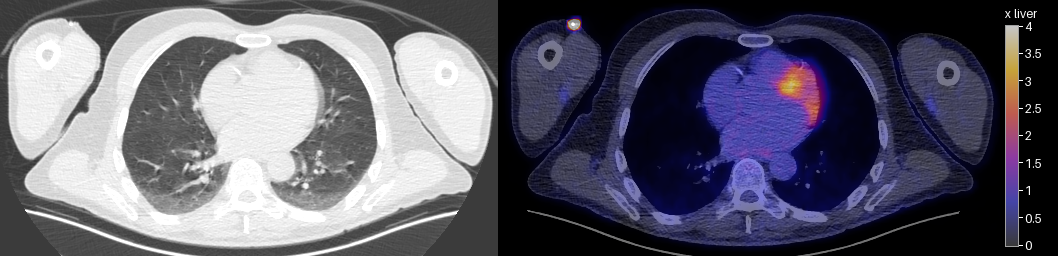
FDG PET/CT, transverse slice (lung window); CT on the left, PET fused with CT on the right.
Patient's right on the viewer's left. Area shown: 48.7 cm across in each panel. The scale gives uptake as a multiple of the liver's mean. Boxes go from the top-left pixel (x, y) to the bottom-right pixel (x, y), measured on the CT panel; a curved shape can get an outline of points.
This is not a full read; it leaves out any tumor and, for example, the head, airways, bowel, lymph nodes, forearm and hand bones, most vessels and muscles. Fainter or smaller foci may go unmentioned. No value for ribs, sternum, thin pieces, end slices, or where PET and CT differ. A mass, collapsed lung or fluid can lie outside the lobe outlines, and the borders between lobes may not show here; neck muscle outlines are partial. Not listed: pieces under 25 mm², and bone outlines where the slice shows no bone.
The slice passes through the chest.
The left lower lobe is at (271, 134) to (376, 211), mean uptake 0.3 times the liver's. Right lower lobe (122, 131) to (230, 214): mean uptake 0.3 times the liver's. Right middle lobe (124, 37) to (246, 140): mean uptake 0.2 times the liver's. The left upper lobe is at (278, 40) to (376, 143), mean uptake 0.2 times the liver's. Myocardium, (274, 69) to (319, 131), mean uptake 2.8 times the liver's. The left atrium is at (223, 113) to (296, 152), mean uptake 0.8 times the liver's. The right atrium is at (201, 66) to (237, 125), mean uptake 0.8 times the liver's. Left ventricle (269, 93) to (303, 125): mean uptake 0.8 times the liver's. Right ventricle, (249, 52) to (294, 85), mean uptake 1.0 times the liver's. Aorta (267, 154) to (295, 182) and (236, 83) to (261, 111): mean uptake 0.8 times the liver's. The left deep back muscles are at (250, 212) to (291, 232), mean uptake 0.4 times the liver's. Right deep back muscles, (200, 212) to (240, 231), mean uptake 0.3 times the liver's. The left humerus is at (435, 60) to (457, 85), mean uptake 0.2 times the liver's. Right humerus (35, 40) to (60, 69): mean uptake 0.1 times the liver's. The left scapula is at (363, 184) to (391, 210). Right scapula at outline (104, 186) (123, 197) (135, 212) (135, 219) (128, 216) (106, 192). Sternum at (236, 33) to (270, 46). Vertebrae (parts of two levels), (214, 159) to (282, 217) and (244, 215) to (248, 229), mean uptake 0.8 times the liver's. Right ribs at (133, 42) to (171, 86) and (118, 109) to (126, 135) and (113, 150) to (123, 171) and (123, 179) to (137, 202) and (152, 212) to (177, 223). The left ribs are at (349, 58) to (376, 101) and (377, 121) to (385, 148) and (369, 163) to (380, 182) and (344, 186) to (363, 209) and outline (275, 199) (303, 212) (319, 213) (323, 218) (312, 222) (292, 217) (277, 205).
Focal uptake in or next to an arm or hand, at (65, 18) to (79, 30): peak above 4 times the liver's mean, the top of the scale.